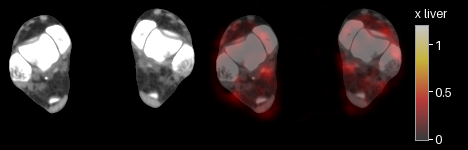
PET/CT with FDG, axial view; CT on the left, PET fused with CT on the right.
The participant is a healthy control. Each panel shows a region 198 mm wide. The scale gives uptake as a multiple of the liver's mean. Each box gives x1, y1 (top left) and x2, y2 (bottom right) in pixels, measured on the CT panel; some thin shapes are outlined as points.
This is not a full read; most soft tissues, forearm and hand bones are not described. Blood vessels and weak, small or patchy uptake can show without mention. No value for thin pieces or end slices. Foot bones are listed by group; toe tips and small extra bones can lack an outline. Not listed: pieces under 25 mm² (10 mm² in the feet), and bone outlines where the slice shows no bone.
The slice passes through the ankles or feet.
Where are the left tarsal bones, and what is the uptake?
At x1=142 y1=26 x2=183 y2=65 and x1=152 y1=95 x2=155 y2=97; mean uptake 0.1 times the liver's.
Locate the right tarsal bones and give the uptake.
At x1=18 y1=31 x2=60 y2=72; mean uptake 0.1 times the liver's.
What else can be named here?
Right tibia: x1=44 y1=25 x2=68 y2=53; mean uptake 0.2 times the liver's
Left tibia: x1=133 y1=20 x2=157 y2=48; mean uptake 0.1 times the liver's
Left fibula: x1=171 y1=44 x2=192 y2=70; mean uptake 0.1 times the liver's
Right fibula: x1=10 y1=53 x2=31 y2=80; mean uptake 0.0 times the liver's